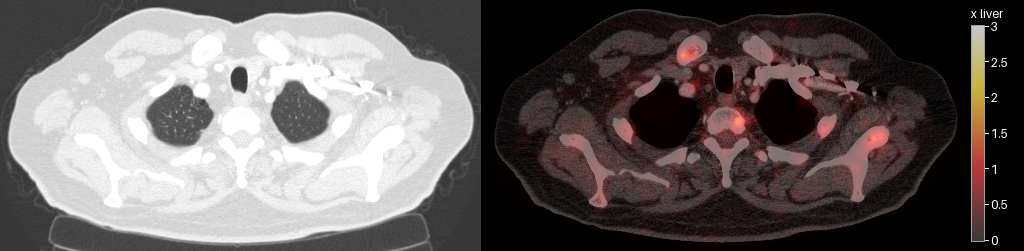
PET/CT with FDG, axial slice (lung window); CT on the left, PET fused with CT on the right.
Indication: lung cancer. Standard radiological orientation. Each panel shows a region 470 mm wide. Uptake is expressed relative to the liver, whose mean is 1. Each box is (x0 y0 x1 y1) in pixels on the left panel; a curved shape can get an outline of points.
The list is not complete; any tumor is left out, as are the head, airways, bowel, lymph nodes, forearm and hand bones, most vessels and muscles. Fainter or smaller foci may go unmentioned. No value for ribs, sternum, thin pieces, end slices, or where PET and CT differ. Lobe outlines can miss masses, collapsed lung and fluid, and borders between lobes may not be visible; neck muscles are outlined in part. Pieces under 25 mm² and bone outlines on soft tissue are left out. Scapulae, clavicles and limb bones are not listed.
Level of the thoracic inlet.
Left upper lobe (271 80 330 144): mean uptake 0.1 times the liver's. The right upper lobe is at (146 85 214 148), mean uptake 0.1 times the liver's. Left deep back muscles, (247 154 279 184), mean uptake 0.1 times the liver's. Right deep back muscles, (203 154 234 187), mean uptake 0.1 times the liver's. Vertebrae (parts of two levels), (223 108 259 133) and (223 138 230 144) and outline 221,140 227,145 231,143 238,151 248,148 252,142 262,140 262,145 248,157 243,166 243,187 237,182 237,163 221,147 and (269 151 282 161) and (203 152 214 162), mean uptake 0.6 times the liver's. The right ribs are at (150 75 174 94) and (129 118 145 141) and (171 148 202 165). Left ribs: (304 82 325 97) and (334 114 350 136) and (281 146 322 164).